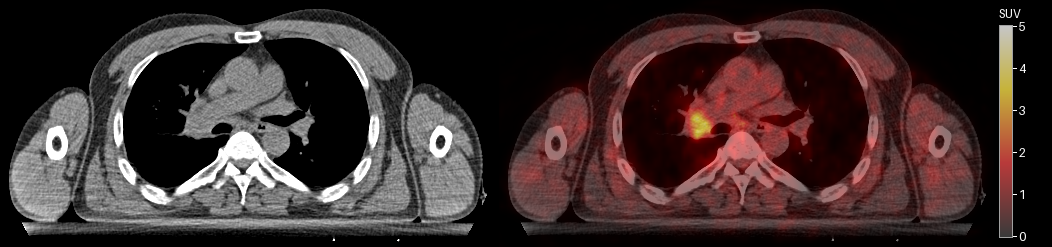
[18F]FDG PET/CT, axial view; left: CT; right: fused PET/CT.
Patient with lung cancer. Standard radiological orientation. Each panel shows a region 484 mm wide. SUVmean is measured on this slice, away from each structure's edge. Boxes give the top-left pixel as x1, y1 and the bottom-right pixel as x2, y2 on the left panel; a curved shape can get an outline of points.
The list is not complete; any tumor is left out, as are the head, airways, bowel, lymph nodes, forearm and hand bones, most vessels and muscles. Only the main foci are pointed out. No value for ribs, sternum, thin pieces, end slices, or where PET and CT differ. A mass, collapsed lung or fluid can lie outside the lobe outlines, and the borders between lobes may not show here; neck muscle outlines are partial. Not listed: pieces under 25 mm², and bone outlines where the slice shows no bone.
The slice passes through the chest.
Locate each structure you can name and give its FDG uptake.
Left lower lobe, x1=276 y1=134 x2=365 y2=185, SUVmean 0.4. Right lower lobe, x1=135 y1=136 x2=228 y2=187, SUVmean 0.4. Left upper lobe, x1=266 y1=39 x2=368 y2=138, SUVmean 0.3. Right upper lobe, x1=124 y1=43 x2=246 y2=162, SUVmean 0.4. The aorta is at x1=224 y1=56 x2=257 y2=88 and x1=261 y1=128 x2=289 y2=156, SUVmean 1.1. The pulmonary artery is at outline 267,63 274,63 283,72 282,87 274,96 233,111 211,124 203,121 201,111 204,106 230,92 252,88 and x1=301 y1=123 x2=308 y2=131, SUVmean 1.1. Left deep back muscles, x1=247 y1=182 x2=291 y2=207, SUVmean 0.8. Right deep back muscles x1=196 y1=182 x2=237 y2=207: SUVmean 0.6. Left humerus, x1=430 y1=125 x2=451 y2=157, SUVmean 0.6. The right humerus is at x1=46 y1=126 x2=67 y2=160, SUVmean 0.6. Sternum: x1=234 y1=31 x2=260 y2=42. The vertebrae (parts of two levels) are at x1=224 y1=132 x2=260 y2=158 and x1=247 y1=163 x2=272 y2=185 and x1=226 y1=165 x2=239 y2=173 and x1=233 y1=176 x2=251 y2=195. Right ribs: x1=129 y1=52 x2=155 y2=85 and x1=115 y1=114 x2=122 y2=147 and outline 220,150 224,154 225,163 216,174 202,184 178,192 187,180 210,165 and x1=119 y1=160 x2=135 y2=184 and x1=143 y1=186 x2=166 y2=202. Left ribs at x1=341 y1=49 x2=368 y2=88 and x1=369 y1=117 x2=377 y2=148 and outline 263,153 274,164 299,180 303,188 298,189 273,176 260,162 and x1=353 y1=159 x2=369 y2=182 and x1=320 y1=185 x2=346 y2=201.
Focal uptake in the chest, right of the midline, next to the right upper lobe, at x1=192 y1=113 x2=211 y2=137: peak SUV 3.8 in this picture.